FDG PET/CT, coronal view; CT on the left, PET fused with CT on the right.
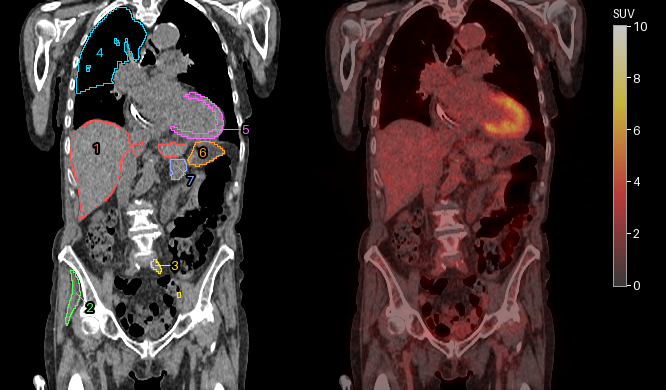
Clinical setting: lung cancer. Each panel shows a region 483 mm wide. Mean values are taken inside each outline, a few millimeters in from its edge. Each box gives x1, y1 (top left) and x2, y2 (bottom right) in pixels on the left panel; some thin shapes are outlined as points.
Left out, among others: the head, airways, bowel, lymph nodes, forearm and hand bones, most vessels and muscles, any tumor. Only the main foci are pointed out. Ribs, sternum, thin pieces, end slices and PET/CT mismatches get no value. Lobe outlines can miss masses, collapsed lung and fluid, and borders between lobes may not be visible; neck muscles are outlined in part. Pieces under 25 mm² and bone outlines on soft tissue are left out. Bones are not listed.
The plane lies in the middle of the trunk.
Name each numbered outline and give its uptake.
1: liver, mean SUV 2.0
2: right gluteus minimus, mean SUV 0.8
3: left iliac artery
4: upper lobe of the right lung, mean SUV 0.5, well below the liver
5: heart muscle, mean SUV 3.4, above the liver
6: stomach with its contents, mean SUV 1.4, below the liver
7: pancreas, mean SUV 1.6, below the liver
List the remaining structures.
Right kidney: x1=92 y1=210 x2=103 y2=222
Lower lobe of the left lung: x1=236 y1=142 x2=239 y2=145
Lower lobe of the right lung: x1=74 y1=111 x2=123 y2=128; mean SUV 0.6, well below the liver
Middle lobe of the right lung: x1=74 y1=84 x2=123 y2=119; mean SUV 0.7, well below the liver
Upper lobe of the left lung: outline 168,0 181,0 195,7 211,24 217,36 223,52 228,83 230,84 231,106 237,126 238,141 219,138 227,125 223,109 207,96 201,95 194,85 178,78 178,75 186,72 189,65 188,56 176,48 180,32 171,21 159,21 158,23 157,21; mean SUV 0.5, well below the liver
Left atrium: x1=135 y1=79 x2=183 y2=121; mean SUV 2.0, similar to the liver
Right atrium: x1=128 y1=105 x2=160 y2=130; mean SUV 1.9, similar to the liver
Left ventricle: x1=170 y1=97 x2=216 y2=132; mean SUV 3.6, above the liver
Aorta: x1=153 y1=24 x2=178 y2=48 and x1=134 y1=157 x2=155 y2=194; mean SUV 2.0, similar to the liver
Right iliac artery: x1=124 y1=262 x2=138 y2=275 and x1=112 y1=294 x2=116 y2=297
Left common iliac vein: x1=139 y1=259 x2=150 y2=265
Left external iliac or femoral vein: x1=176 y1=298 x2=181 y2=308
Right common iliac vein: x1=129 y1=257 x2=134 y2=265
Right iliac vein: x1=113 y1=296 x2=118 y2=305
IVC: x1=117 y1=150 x2=136 y2=205 and x1=129 y1=131 x2=143 y2=145; mean SUV 1.9, similar to the liver
Pulmonary artery: x1=123 y1=66 x2=145 y2=81 and x1=159 y1=52 x2=175 y2=70; mean SUV 1.9, similar to the liver
Left gluteus medius: x1=224 y1=262 x2=233 y2=310; mean SUV 0.8
Right gluteus medius: x1=56 y1=272 x2=69 y2=323; mean SUV 0.8
Left gluteus minimus: x1=214 y1=270 x2=227 y2=314; mean SUV 0.8
Left iliopsoas muscle: x1=180 y1=274 x2=204 y2=308 and x1=195 y1=328 x2=216 y2=346; mean SUV 0.9
Right iliopsoas muscle: x1=84 y1=266 x2=112 y2=306 and x1=83 y1=337 x2=96 y2=350; mean SUV 0.9